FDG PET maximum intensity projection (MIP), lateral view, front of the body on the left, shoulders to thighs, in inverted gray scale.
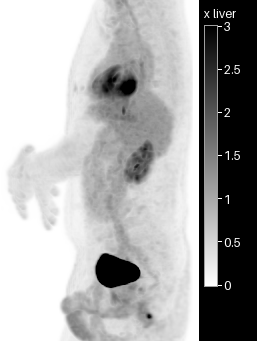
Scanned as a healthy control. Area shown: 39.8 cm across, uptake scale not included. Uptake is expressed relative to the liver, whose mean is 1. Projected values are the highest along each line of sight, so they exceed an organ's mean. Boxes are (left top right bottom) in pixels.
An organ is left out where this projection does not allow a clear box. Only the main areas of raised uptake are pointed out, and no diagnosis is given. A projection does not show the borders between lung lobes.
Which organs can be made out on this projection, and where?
Heart, (84 60 145 111), peak over 3 x liver, where the scale ends. Liver, (80 85 172 169), projected value about 1.2 x the liver's mean. Urinary bladder (94 252 140 288): peak over 3 x liver, where the scale ends. Kidney region, (112 136 154 186), peak uptake 2.7 times the liver's mean.
Further increased uptake at (145 313 152 319) (peak over 3 x liver, where the scale ends) lies outside the named organs, though on this projection it may overlap them.